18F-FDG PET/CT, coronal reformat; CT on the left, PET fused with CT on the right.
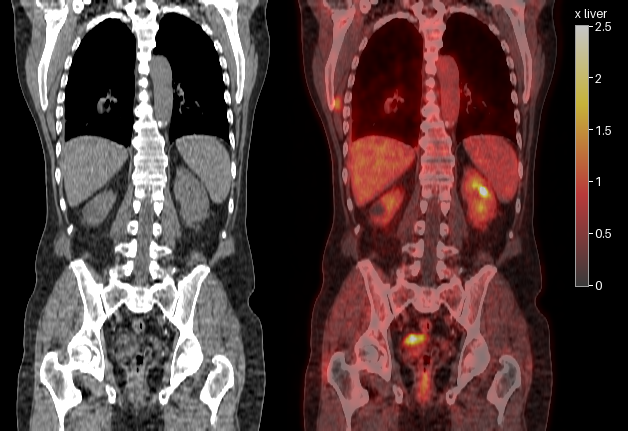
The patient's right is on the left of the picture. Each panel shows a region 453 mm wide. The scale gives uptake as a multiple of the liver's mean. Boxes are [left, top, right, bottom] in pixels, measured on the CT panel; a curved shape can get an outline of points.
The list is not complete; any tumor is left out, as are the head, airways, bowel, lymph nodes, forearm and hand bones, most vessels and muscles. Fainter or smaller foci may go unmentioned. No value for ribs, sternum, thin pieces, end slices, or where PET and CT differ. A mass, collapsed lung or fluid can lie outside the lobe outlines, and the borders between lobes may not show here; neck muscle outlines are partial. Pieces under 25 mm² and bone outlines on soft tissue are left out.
The plane lies in the back part of the trunk.
[{"structure": "left kidney", "location": "[174, 169, 209, 227]", "uptake": "about 1.2 x liver"}, {"structure": "right kidney", "location": "[82, 191, 116, 227]"}, {"structure": "liver", "location": "[62, 137, 127, 208]", "uptake": "mean uptake on this slice 1.0 times the whole liver's mean"}, {"structure": "lower lobe of the left lung", "location": "[170, 62, 228, 140]", "uptake": "about 0.3 x liver"}, {"structure": "lower lobe of the right lung", "location": "[65, 75, 133, 146]", "uptake": "about 0.4 x liver"}, {"structure": "upper lobe of the left lung", "location": "[154, 12, 219, 65]", "uptake": "about 0.2 x liver"}, {"structure": "upper lobe of the right lung", "location": "[66, 19, 135, 99]", "uptake": "about 0.3 x liver"}, {"structure": "spleen", "location": "[176, 134, 230, 202]", "uptake": "about 0.8 x liver"}, {"structure": "aorta", "location": "[150, 56, 172, 127]", "uptake": "about 0.7 x liver"}, {"structure": "left gluteus maximus", "location": "[227, 319, 242, 361]", "uptake": "about 0.3 x liver"}, {"structure": "left gluteus medius", "location": "[199, 275, 228, 352]", "uptake": "about 0.3 x liver"}, {"structure": "right gluteus medius", "location": "[41, 269, 75, 355]", "uptake": "about 0.5 x liver"}, {"structure": "left gluteus minimus", "location": "[199, 334, 204, 343]"}, {"structure": "right gluteus minimus", "location": "outline 79,306 82,312 82,321 79,330 69,340 69,343 66,344 66,349 63,352 59,352 68,334 73,330"}, {"structure": "left psoas muscle", "location": "[165, 194, 178, 243]"}, {"structure": "right psoas muscle", "location": "outline 128,191 130,191 130,196 126,218 120,231 119,239 114,239 113,231 117,224 125,194"}, {"structure": "left iliac bone, acetabulum and ischium", "location": "outline 196,265 207,265 209,269 198,290 191,328 193,336 200,347 202,358 196,371 183,377 174,387 172,393 169,394 167,402 162,405 158,396 159,390 171,386 172,359 180,339 180,328 171,321 180,299 178,284 179,281 183,281 184,278 192,274", "uptake": "about 0.4 x liver"}, {"structure": "right iliac bone and acetabulum", "location": "[68, 259, 105, 380]", "uptake": "about 0.5 x liver"}, {"structure": "right ischiopubic ramus and ischium", "location": "[106, 384, 115, 402]"}, {"structure": "sacrum", "location": "[101, 278, 178, 318]", "uptake": "about 0.6 x liver"}, {"structure": "right clavicle", "location": "[82, 0, 90, 2]"}, {"structure": "left femur", "location": "[200, 356, 233, 427] and [199, 359, 201, 364]", "uptake": "about 0.2 x liver"}, {"structure": "right femur", "location": "[40, 344, 90, 430]", "uptake": "about 0.3 x liver"}, {"structure": "left humerus", "location": "[223, 0, 237, 2]"}, {"structure": "right humerus", "location": "[36, 0, 64, 15]", "uptake": "about 0.3 x liver"}, {"structure": "left scapula", "location": "outline 200,0 222,0 223,3 237,3 237,33 244,59 244,77 239,102 236,99 238,72 227,25 215,5 212,5 211,2 210,5 205,5", "uptake": "about 0.4 x liver"}, {"structure": "right scapula", "location": "outline 65,3 69,8 64,24 61,25 55,37 55,43 50,53 45,81 47,105 46,108 42,108 38,69 46,43 45,16 57,16 58,12 61,12 64,8 and [72, 0, 83, 11]", "uptake": "about 0.6 x liver"}, {"structure": "vertebrae (parts of 17 levels)", "location": "[115, 0, 135, 11] and [146, 0, 155, 8] and [128, 6, 158, 30] and [137, 31, 155, 43] and [139, 44, 154, 52] and [139, 53, 150, 68] and [140, 69, 143, 71] and [142, 81, 146, 86] and [141, 91, 145, 96] and [139, 97, 151, 111] and [138, 112, 154, 124] and [136, 125, 162, 140] and [134, 141, 166, 158] and [133, 159, 166, 177] and [133, 178, 165, 199] and [133, 200, 140, 211] and [154, 203, 162, 214] and [128, 222, 137, 233] and [152, 225, 160, 233] and [116, 240, 135, 255] and [150, 240, 170, 255] and [110, 262, 132, 277] and [150, 262, 174, 280]", "uptake": "about 0.7 x liver"}, {"structure": "right ribs", "location": "[110, 12, 128, 21] and [87, 16, 105, 30] and [73, 37, 79, 49] and [65, 56, 70, 68] and [61, 75, 66, 86] and [58, 94, 64, 102] and [56, 109, 61, 118] and [56, 122, 61, 133] and [56, 144, 59, 155] and [56, 169, 59, 183] and [60, 197, 64, 211] and [68, 225, 71, 233]"}, {"structure": "left ribs", "location": "[162, 6, 188, 15] and [202, 25, 211, 33] and [214, 41, 221, 52] and [220, 59, 226, 68] and [223, 75, 228, 83] and [224, 91, 230, 102] and [227, 109, 232, 124] and [229, 134, 234, 146] and [232, 162, 235, 177] and [229, 200, 233, 211]"}]
Increased uptake in or close to the left kidney lies at [192, 187, 199, 196]; peak above the display maximum of 2.5 x liver.
There is increased uptake at [122, 334, 131, 343] (peak above the display maximum of 2.5 x liver).